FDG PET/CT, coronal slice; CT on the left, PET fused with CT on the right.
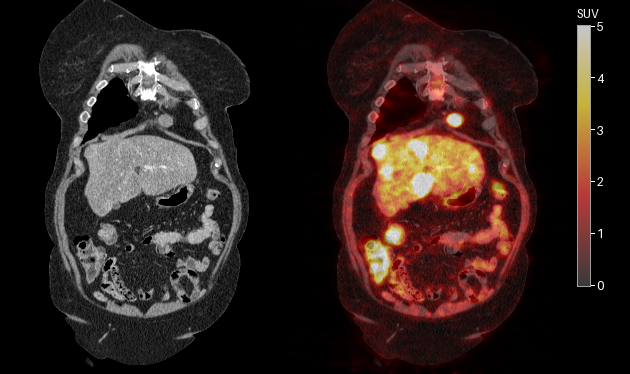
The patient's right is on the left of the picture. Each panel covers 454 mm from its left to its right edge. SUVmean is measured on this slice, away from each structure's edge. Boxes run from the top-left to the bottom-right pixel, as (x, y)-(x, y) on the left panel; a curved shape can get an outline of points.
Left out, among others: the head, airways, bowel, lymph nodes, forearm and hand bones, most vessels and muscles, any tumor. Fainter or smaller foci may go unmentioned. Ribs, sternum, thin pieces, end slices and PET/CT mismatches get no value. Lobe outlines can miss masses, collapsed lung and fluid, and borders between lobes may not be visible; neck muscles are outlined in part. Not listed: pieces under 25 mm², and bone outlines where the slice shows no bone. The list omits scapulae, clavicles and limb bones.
The plane lies in the front part of the trunk.
Gallbladder: (112, 202)-(119, 209). The liver is at (83, 131)-(196, 216), SUVmean about 2.9. The right middle lobe is at (83, 93)-(136, 139), SUVmean about 0.4, well below the liver. Right upper lobe at (100, 79)-(126, 93). Stomach, (154, 182)-(192, 207), SUVmean about 1.6, below the liver. Sternum: (138, 61)-(157, 98). Right ribs at (110, 65)-(112, 70) and (96, 80)-(106, 88) and (87, 97)-(94, 105) and (80, 111)-(89, 121). Left rib at (193, 99)-(198, 107).
Focal uptake in the chest, left of the midline, at (160, 114)-(173, 125): peak over SUV 5, where the scale ends.
There is also increased uptake at (82, 247)-(100, 272) and (98, 229)-(111, 242) (highest among them: peak over SUV 5, where the scale ends), outside the named organs. Uptake is also increased at (124, 173)-(145, 195), (120, 140)-(138, 159), (85, 143)-(97, 158) and (92, 165)-(104, 178) (highest among them: peak over SUV 5, where the scale ends).